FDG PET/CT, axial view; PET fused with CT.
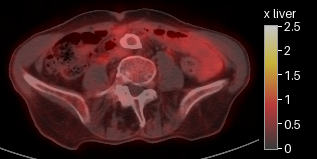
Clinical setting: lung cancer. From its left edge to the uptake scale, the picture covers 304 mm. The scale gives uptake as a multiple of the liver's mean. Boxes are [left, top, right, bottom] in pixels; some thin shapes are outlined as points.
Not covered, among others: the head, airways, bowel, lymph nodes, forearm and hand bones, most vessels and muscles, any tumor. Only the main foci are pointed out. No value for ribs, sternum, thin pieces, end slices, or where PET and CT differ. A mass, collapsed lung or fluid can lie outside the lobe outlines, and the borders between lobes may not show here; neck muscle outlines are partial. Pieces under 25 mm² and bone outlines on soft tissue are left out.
Lower abdomen, at the iliac crests.
Outlined structures:
- Aorta: [123, 34, 138, 47]
- IVC: [112, 49, 124, 56]
- Left paraspinal muscles: [146, 105, 178, 135]; about 0.3 x liver
- Right paraspinal muscles: [91, 104, 135, 138]; about 0.3 x liver
- Right gluteus medius: [45, 95, 73, 113]
- Left psoas muscle: [156, 53, 182, 87]; about 0.2 x liver
- Right psoas muscle: [83, 63, 107, 90]; about 0.3 x liver
- Left iliac bone: outline 222,80 225,82 218,90 200,98 184,115 182,113 181,103 192,90; about 0.4 x liver
- Right iliac bone: outline 25,74 52,88 81,97 87,108 88,120 82,122 77,112 63,99 33,87 26,81; about 0.5 x liver
- Vertebrae (parts of three levels): [116, 56, 155, 84] and [115, 86, 127, 91] and outline 111,87 117,92 127,89 133,97 145,90 151,92 153,98 142,106 142,125 133,107 125,100 106,93 98,95 and [150, 90, 155, 96] and [122, 100, 127, 105]; about 0.6 x liver